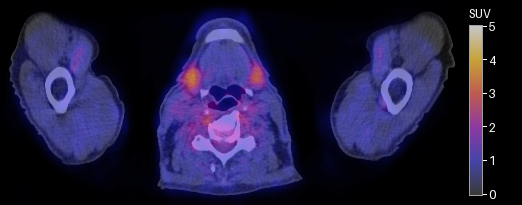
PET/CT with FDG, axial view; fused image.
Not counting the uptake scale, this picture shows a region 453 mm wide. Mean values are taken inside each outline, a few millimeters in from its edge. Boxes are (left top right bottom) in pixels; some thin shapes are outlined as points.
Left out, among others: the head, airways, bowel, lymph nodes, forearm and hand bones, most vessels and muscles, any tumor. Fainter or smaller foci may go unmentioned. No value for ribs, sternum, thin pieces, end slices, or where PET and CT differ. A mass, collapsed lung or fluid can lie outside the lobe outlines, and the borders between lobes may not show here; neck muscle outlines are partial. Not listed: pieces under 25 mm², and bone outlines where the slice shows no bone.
Level of the middle cervical spine.
Left paraspinal muscles (part) (233 156 254 176): mean SUV 1.1. Right paraspinal muscles (part): (187 159 206 175). The left humerus is at (381 68 411 115), mean SUV 0.8. The right humerus is at (46 67 73 113), mean SUV 0.8. Cervical vertebrae (parts of two levels) (212 111 237 130) and (227 124 238 141) and (209 125 218 139) and outline 195,136 208,139 211,146 222,154 229,153 239,139 247,136 254,137 254,146 249,150 236,150 222,163 212,150 196,149 192,144: mean SUV 1.3.
There is a focus of increased uptake at the level of the middle of the neck, right of the midline, in front of the spine (SUV up to 3.6 here), at (185 69 197 86). There is a focus of increased uptake at the level of the middle of the neck, left of the midline, in front of the spine (SUV up to 3.1 here), at (253 71 259 81).